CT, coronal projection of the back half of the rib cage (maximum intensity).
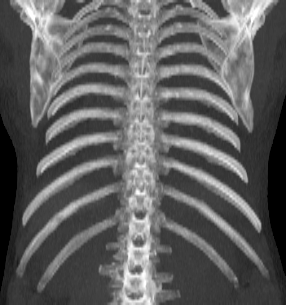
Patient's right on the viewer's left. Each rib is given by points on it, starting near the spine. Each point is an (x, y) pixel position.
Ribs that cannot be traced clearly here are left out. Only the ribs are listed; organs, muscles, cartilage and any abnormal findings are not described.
Right 2nd rib: (113, 2)
Left 2nd rib: (214, 15)
Right 3rd rib: (114, 13) (93, 16)
Left 3rd rib: (172, 11)
Right 4th rib: (115, 30) (94, 31)
Left 4th rib: (173, 28) (194, 27)
Right 5th rib: (114, 47) (93, 46)
Left 5th rib: (172, 49) (193, 46)
Right 6th rib: (112, 70) (92, 66) (71, 74)
Left 6th rib: (171, 70) (192, 69) (212, 75)
Right 7th rib: (112, 91) (91, 88) (70, 94)
Left 7th rib: (170, 93) (191, 93) (212, 100)
Right 8th rib: (112, 115) (91, 113) (70, 119)
Left 8th rib: (170, 116) (191, 118) (212, 125)
Right 9th rib: (111, 136) (90, 138) (69, 147)
Left 9th rib: (170, 140) (190, 143) (211, 153)
Right 10th rib: (111, 161) (90, 166) (69, 178)
Left 10th rib: (169, 163) (190, 171) (211, 183)
Right 11th rib: (111, 188) (90, 197) (69, 210)
Left 11th rib: (169, 190) (190, 201) (210, 214)
Right 12th rib: (110, 221) (88, 233) (66, 251)
Left 12th rib: (168, 223) (188, 235) (208, 249)